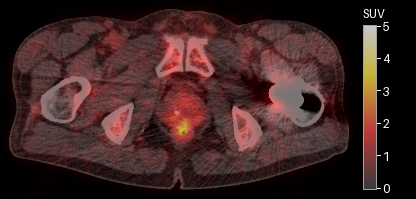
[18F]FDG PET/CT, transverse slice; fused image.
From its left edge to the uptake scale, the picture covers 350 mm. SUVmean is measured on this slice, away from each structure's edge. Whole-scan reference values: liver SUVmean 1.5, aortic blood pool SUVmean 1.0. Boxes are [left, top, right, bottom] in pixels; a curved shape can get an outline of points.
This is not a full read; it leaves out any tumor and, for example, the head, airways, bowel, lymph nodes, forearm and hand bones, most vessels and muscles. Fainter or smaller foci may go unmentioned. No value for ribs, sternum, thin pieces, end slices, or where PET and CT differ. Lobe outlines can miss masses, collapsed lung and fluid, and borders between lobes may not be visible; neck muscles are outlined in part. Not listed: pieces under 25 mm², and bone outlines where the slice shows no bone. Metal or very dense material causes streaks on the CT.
The slice passes through the pelvis.
Anatomy and uptake:
- Left gluteus maximus: [195, 127, 337, 173]; SUVmean 0.4
- Right gluteus maximus: [29, 123, 162, 172]; SUVmean 0.3
- Left iliopsoas: [261, 51, 279, 67]
- Right iliopsoas: [70, 48, 97, 73]; SUVmean 0.6
- Left hip bone: [232, 107, 260, 150]; SUVmean 1.1
- Left pubic bone: [186, 37, 212, 76]; SUVmean 1.4
- Right ischium: [103, 103, 132, 144]; SUVmean 1.2
- Right hip bone: [157, 36, 183, 78]; SUVmean 1.5
- Left femur: [268, 79, 323, 126]; SUVmean 0.3
- Right femur: [40, 76, 90, 122]; SUVmean 0.5